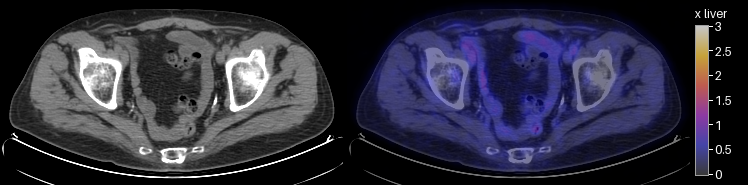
FDG PET/CT, axial slice; CT on the left, PET fused with CT on the right.
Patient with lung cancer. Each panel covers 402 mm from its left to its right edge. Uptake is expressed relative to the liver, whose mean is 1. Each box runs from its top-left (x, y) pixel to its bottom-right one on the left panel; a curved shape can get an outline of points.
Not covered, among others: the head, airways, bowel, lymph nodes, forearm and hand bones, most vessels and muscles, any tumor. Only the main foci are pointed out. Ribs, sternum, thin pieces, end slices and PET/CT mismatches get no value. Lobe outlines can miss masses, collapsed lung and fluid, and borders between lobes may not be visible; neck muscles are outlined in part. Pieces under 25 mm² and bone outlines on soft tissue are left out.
Pelvic level.
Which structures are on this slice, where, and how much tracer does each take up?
Anatomy and uptake:
- Left external iliac or femoral artery: (222, 45) to (229, 53)
- Right external iliac or femoral artery: (114, 45) to (121, 53)
- Left external iliac or femoral vein: (216, 51) to (224, 64)
- Right external iliac or femoral vein: (120, 51) to (127, 65)
- Left gluteus maximus: outline (302, 105) (309, 105) (309, 109) (299, 123) (249, 137) (220, 151) (213, 150) (214, 143) (222, 135) (240, 125); mean uptake 0.3 times the liver's
- Right gluteus maximus: outline (37, 100) (59, 110) (91, 118) (123, 134) (136, 151) (128, 152) (112, 142) (48, 123) (36, 107); mean uptake 0.3 times the liver's
- Left gluteus medius: (267, 59) to (313, 109); mean uptake 0.3 times the liver's
- Right gluteus medius: (33, 56) to (73, 108); mean uptake 0.3 times the liver's
- Left gluteus minimus: outline (286, 56) (294, 57) (291, 72) (265, 102) (252, 106); mean uptake 0.3 times the liver's
- Right gluteus minimus: outline (58, 52) (64, 56) (67, 67) (91, 102) (78, 97) (54, 68) (54, 58); mean uptake 0.3 times the liver's
- Left iliopsoas: (232, 34) to (278, 55); mean uptake 0.3 times the liver's
- Right iliopsoas: (68, 33) to (116, 59); mean uptake 0.4 times the liver's
- Left ilium and acetabulum: (226, 49) to (268, 111); mean uptake 0.2 times the liver's
- Right ilium and acetabulum: (78, 48) to (120, 109); mean uptake 0.3 times the liver's
- Sacrum: (160, 148) to (188, 162) and (139, 147) to (151, 153) and (191, 147) to (203, 152); mean uptake 0.3 times the liver's